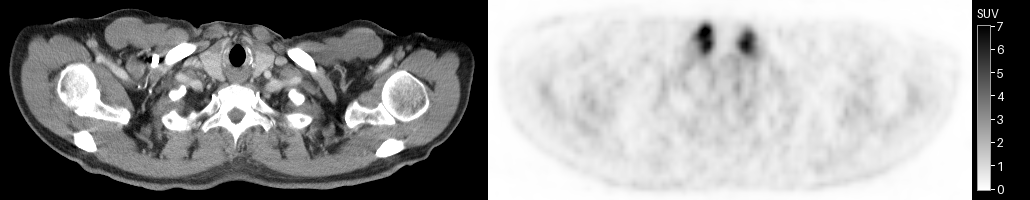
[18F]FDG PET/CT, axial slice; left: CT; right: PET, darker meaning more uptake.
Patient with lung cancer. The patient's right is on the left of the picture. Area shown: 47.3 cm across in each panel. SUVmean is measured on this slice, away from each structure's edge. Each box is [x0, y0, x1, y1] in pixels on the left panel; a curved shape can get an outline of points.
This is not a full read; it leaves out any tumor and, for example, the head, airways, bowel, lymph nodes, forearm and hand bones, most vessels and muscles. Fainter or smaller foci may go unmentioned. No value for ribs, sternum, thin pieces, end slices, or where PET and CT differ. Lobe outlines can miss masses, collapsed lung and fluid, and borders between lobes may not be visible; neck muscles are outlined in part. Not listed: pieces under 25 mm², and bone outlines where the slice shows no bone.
Lower neck and top of the chest.
On this slice:
- Left thyroid lobe: [255, 53, 273, 75]
- Right thyroid lobe: [202, 55, 221, 78]; SUVmean 1.4
- Left deep back muscles: [243, 127, 274, 157]; SUVmean 0.9
- Right deep back muscles: [198, 129, 231, 156]; SUVmean 1.0
- Left clavicle: [288, 49, 316, 72]; SUVmean 0.4
- Right clavicle: [164, 43, 196, 65]; SUVmean 0.7
- Left humerus: [381, 71, 428, 121]; SUVmean 0.6
- Right humerus: [57, 63, 99, 110]; SUVmean 0.7
- Left scapula: [345, 101, 396, 127] and [377, 139, 404, 156]; SUVmean 1.1
- Right scapula: [75, 95, 129, 124] and [73, 131, 95, 151]; SUVmean 1.3
- Vertebrae (parts of two levels): [218, 84, 253, 103] and outline 243,103 249,103 250,109 265,117 271,123 269,128 259,123 246,126 236,140 226,126 212,126 206,131 201,128 223,104; SUVmean 1.3
- Right ribs: [170, 86, 185, 100] and [205, 96, 218, 112] and [163, 112, 194, 129]
- Left ribs: [288, 90, 303, 103] and [254, 96, 271, 112] and [286, 115, 309, 128]
Focal uptake in the lower neck, right of the midline, next to the right thyroid lobe, at [204, 22, 226, 57]: peak above SUV 7, the top of the scale. There is a focus of increased uptake in the lower neck, left of the midline, next to the left thyroid lobe (peak SUV 6.8 in this picture), at [248, 29, 269, 58].